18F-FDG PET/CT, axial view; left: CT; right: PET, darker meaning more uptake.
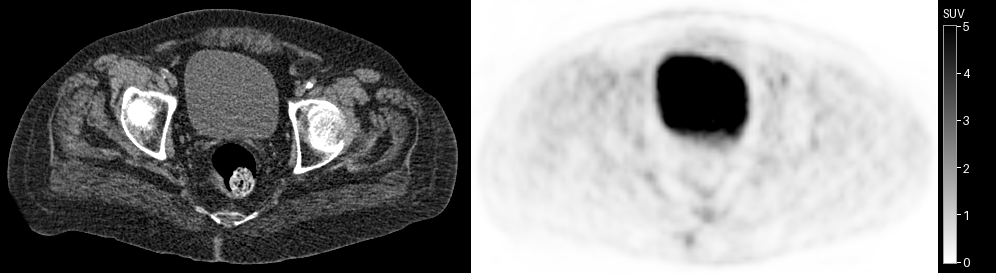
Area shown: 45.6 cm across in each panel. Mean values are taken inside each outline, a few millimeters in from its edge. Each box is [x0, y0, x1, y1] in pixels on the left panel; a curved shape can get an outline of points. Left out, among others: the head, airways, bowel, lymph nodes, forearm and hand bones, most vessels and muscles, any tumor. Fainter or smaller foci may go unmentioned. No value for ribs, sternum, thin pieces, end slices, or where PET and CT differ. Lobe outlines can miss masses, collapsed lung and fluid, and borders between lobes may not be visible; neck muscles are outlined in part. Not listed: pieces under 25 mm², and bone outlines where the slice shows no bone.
Pelvic level.
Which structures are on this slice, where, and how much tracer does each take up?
| Structure | Location | Uptake |
|---|---|---|
| bladder | [186, 50, 277, 137] | peak above the display maximum of SUV 5 |
| left external iliac or femoral artery | [306, 77, 316, 88] | - |
| right external iliac or femoral artery | [160, 69, 169, 77] | - |
| left external iliac or femoral vein | [295, 84, 305, 96] | - |
| right external iliac or femoral vein | [167, 75, 177, 86] | - |
| left gluteus maximus | [254, 172, 405, 231] | mean SUV 0.4 |
| right gluteus maximus | [52, 163, 199, 228] | mean SUV 0.4 |
| left gluteus medius | [364, 160, 382, 173] | - |
| right gluteus medius | [55, 103, 102, 160] | mean SUV 0.7 |
| left gluteus minimus | [357, 126, 371, 149] | - |
| right gluteus minimus | outline 95,98 99,98 106,114 125,133 131,151 120,148 90,122 | mean SUV 0.8 |
| left iliopsoas muscle | [314, 78, 362, 102] | mean SUV 0.8 |
| right iliopsoas muscle | [109, 60, 163, 89] | mean SUV 1.1 |
| left iliac bone and acetabulum | [289, 98, 342, 174] | mean SUV 0.7 |
| right iliac bone and acetabulum | [121, 86, 176, 159] | mean SUV 0.9 |
| sacrum | outline 197,206 202,207 209,214 237,212 246,217 254,212 257,214 240,223 223,223 223,220 217,222 208,213 197,211 | - |
| left femur | [308, 108, 347, 147] | mean SUV 0.4 |